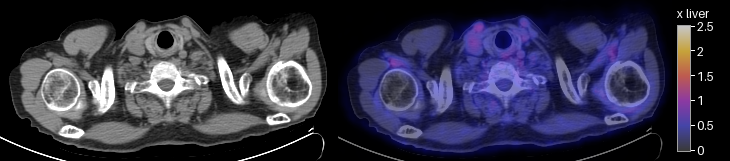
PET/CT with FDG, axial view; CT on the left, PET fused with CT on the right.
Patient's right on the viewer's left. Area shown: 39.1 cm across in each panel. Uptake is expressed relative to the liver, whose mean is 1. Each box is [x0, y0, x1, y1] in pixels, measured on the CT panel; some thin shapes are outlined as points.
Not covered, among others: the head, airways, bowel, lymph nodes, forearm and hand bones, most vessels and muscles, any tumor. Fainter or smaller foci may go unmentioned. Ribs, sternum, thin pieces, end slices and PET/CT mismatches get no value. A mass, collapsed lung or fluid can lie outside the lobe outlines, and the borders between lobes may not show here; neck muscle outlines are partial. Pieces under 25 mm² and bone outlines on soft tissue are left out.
Lower neck and top of the chest.
The left thyroid lobe is at [178, 34, 183, 48]. Right thyroid lobe at [145, 37, 154, 54]. Left deep back muscles at [174, 95, 194, 117]. Right deep back muscles: [137, 96, 161, 117]. Left clavicle: [219, 62, 246, 104]. The right clavicle is at [96, 72, 113, 113]. Left humerus at [266, 59, 311, 107]. Right humerus: [42, 69, 79, 111]. Left scapula at [268, 111, 289, 123] and [239, 77, 249, 96]. The right scapula is at [59, 125, 82, 137] and [89, 82, 100, 103] and [73, 102, 82, 109]. Vertebrae (parts of two levels): [152, 62, 176, 77] and outline 176,72 185,80 197,81 199,87 182,89 168,104 159,95 147,90 131,92 135,83 148,81 152,75 159,78 156,82 158,88 168,92 175,85 170,77. Left rib at [195, 77, 205, 82].